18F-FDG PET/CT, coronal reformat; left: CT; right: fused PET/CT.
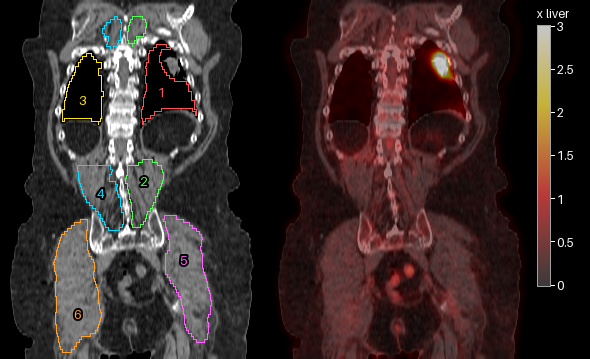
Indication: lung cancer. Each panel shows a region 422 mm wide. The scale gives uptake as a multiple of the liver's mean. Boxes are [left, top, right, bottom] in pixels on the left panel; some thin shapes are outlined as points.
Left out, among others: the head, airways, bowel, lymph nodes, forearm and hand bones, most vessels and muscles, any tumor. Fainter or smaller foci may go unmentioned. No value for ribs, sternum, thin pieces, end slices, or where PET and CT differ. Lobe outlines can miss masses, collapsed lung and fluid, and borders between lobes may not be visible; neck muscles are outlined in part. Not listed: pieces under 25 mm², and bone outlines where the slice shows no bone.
The plane lies in the back part of the trunk.
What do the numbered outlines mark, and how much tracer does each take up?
1: left lower lobe, mean uptake 0.3 times the liver's
2: left deep back muscles, mean uptake 0.3 times the liver's
3: right lower lobe, mean uptake 0.3 times the liver's
4: right deep back muscles, mean uptake 0.3 times the liver's
5: left gluteus maximus, mean uptake 0.3 times the liver's
6: right gluteus maximus, mean uptake 0.3 times the liver's
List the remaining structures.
Left ilium: [148, 209, 164, 246]; mean uptake 0.5 times the liver's
Left ischium: [173, 303, 176, 308]
Right ilium: [90, 212, 103, 252]; mean uptake 0.5 times the liver's
Sacrum and coccyx: [99, 225, 154, 255]; mean uptake 0.5 times the liver's
Left scapula: outline 189,6 192,6 191,15 180,28 187,52 182,46 178,31 175,27 172,27 169,19 172,19 173,22 182,19
Right scapula: [72, 22, 81, 36]
Vertebrae (parts of 15 levels): [124, 16, 126, 21] and [124, 25, 126, 30] and [121, 34, 125, 43] and [136, 37, 142, 46] and [116, 44, 130, 52] and [105, 50, 120, 61] and [124, 50, 136, 58] and [113, 59, 117, 71] and [129, 59, 132, 71] and [115, 75, 134, 93] and [111, 91, 134, 108] and [108, 106, 135, 124] and [108, 122, 132, 136] and [108, 137, 113, 152] and [127, 140, 133, 152] and [106, 153, 111, 164] and [129, 153, 133, 161] and [116, 162, 123, 177] and [119, 178, 123, 193] and [121, 194, 126, 205] and [124, 206, 128, 214]; mean uptake 0.6 times the liver's
Right ribs: [72, 47, 85, 58] and [94, 47, 104, 55] and [104, 56, 111, 68] and [67, 62, 73, 74] and [108, 72, 112, 80] and [60, 81, 65, 96] and [110, 87, 113, 96] and [55, 103, 60, 118] and [59, 131, 63, 139] and [68, 150, 74, 158]
Left ribs: [158, 28, 169, 33] and [144, 37, 155, 43] and [169, 41, 182, 52] and [138, 47, 145, 55] and [181, 59, 188, 68] and [135, 59, 139, 68] and [188, 75, 193, 86] and [133, 75, 138, 83] and [134, 91, 137, 99] and [195, 94, 199, 102] and [198, 112, 202, 121] and [191, 134, 196, 143] and [171, 150, 177, 155]
A focus of increased uptake lies in the left lung field, in or next to the left lower lobe, at [162, 50, 184, 80]; peak over 3 x liver, where the scale ends.